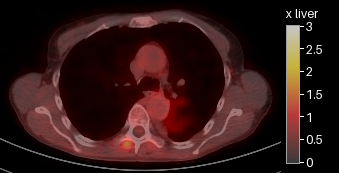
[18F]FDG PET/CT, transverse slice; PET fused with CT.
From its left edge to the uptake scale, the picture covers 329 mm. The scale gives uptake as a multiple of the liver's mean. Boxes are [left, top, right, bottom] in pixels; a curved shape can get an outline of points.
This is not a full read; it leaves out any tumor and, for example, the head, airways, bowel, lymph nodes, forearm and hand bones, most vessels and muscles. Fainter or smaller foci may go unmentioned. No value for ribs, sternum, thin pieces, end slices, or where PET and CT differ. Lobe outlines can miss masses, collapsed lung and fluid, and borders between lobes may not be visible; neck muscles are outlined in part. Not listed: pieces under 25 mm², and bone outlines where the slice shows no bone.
The slice passes through the chest.
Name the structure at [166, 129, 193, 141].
Left lower lobe.
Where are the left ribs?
At [186, 19, 205, 33] and [224, 67, 229, 86] and [217, 98, 223, 111] and [204, 121, 213, 134] and [172, 141, 192, 148].
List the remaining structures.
Right lower lobe: outline 141,96 130,106 121,127 110,136 94,140 82,134 73,124 97,115 117,103 135,100; mean uptake 0.2 times the liver's
Vertebrae (parts of two levels): outline 136,104 147,113 148,131 162,141 160,147 149,140 135,143 124,139 115,142 129,130 129,112 and [135, 144, 139, 152]
Right upper lobe: [59, 28, 153, 122]; mean uptake 0.2 times the liver's
Left deep back muscles: [140, 143, 161, 155]
Right scapula: [36, 107, 79, 150]
Right ribs: [88, 29, 99, 36] and [53, 71, 58, 86] and [56, 97, 61, 108] and [62, 117, 70, 128] and [123, 122, 127, 131] and [77, 135, 95, 146]
Left scapula: [194, 109, 241, 153]
Aorta: [139, 44, 166, 72] and [146, 97, 167, 119]; mean uptake 0.6 times the liver's
Sternum: [130, 16, 154, 27]
Right deep back muscles: [111, 141, 133, 153]
Left upper lobe: [152, 23, 224, 133]; mean uptake 0.2 times the liver's
There is a focus of increased uptake in the right deep back muscles (peak uptake 1.5 times the liver's mean), at [124, 141, 129, 146].